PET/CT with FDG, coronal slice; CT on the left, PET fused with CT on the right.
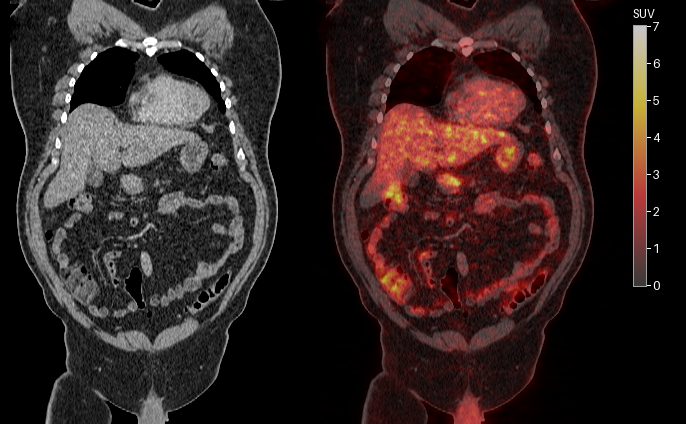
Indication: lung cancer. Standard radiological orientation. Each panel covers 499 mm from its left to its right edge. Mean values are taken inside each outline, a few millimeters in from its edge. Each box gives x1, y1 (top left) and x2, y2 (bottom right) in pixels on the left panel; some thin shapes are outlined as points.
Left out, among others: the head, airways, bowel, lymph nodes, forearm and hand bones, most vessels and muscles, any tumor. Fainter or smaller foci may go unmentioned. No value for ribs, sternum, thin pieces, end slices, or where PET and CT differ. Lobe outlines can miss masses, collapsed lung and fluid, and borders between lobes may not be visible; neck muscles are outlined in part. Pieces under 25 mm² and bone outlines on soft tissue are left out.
The plane lies in the front part of the trunk.
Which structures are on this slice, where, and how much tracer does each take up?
The gallbladder is at x1=85 y1=161 x2=102 y2=187, mean SUV 1.3. Liver x1=43 y1=103 x2=198 y2=207: mean SUV 2.6 outside the focus. Middle lobe of the right lung x1=70 y1=73 x2=131 y2=110: mean SUV 0.4. Upper lobe of the left lung outline 178,51 187,51 194,54 210,71 218,84 219,97 224,103 224,112 219,110 218,101 201,82 197,82 194,78 184,74 172,72 157,59 162,54 177,53: mean SUV 0.5. Upper lobe of the right lung, x1=82 y1=47 x2=137 y2=74, mean SUV 0.6. The pancreas is at x1=153 y1=180 x2=158 y2=185 and x1=161 y1=180 x2=168 y2=183. Stomach with its contents, x1=180 y1=139 x2=207 y2=172 and x1=124 y1=176 x2=142 y2=192, mean SUV 2.8; in or next to it: SUV up to 6.2 here. Heart muscle x1=177 y1=84 x2=209 y2=115: mean SUV 2.1. Right atrium: x1=127 y1=94 x2=137 y2=115. Left ventricle at x1=197 y1=99 x2=199 y2=102. Right ventricle x1=138 y1=73 x2=198 y2=125: mean SUV 2.0. Portal or splenic vein at x1=122 y1=144 x2=128 y2=147. Sternum at x1=143 y1=38 x2=156 y2=55. The right ribs are at x1=115 y1=39 x2=121 y2=44 and x1=91 y1=53 x2=95 y2=59 and x1=77 y1=64 x2=82 y2=72 and x1=69 y1=79 x2=74 y2=85 and x1=65 y1=94 x2=69 y2=102 and x1=62 y1=113 x2=65 y2=121 and x1=55 y1=139 x2=59 y2=147. Left ribs: x1=196 y1=53 x2=203 y2=61 and x1=211 y1=69 x2=217 y2=74 and x1=220 y1=81 x2=223 y2=91 and x1=225 y1=99 x2=229 y2=108 and x1=230 y1=122 x2=234 y2=132 and x1=237 y1=148 x2=243 y2=158.
Focal uptake at the edge of the liver, at x1=69 y1=186 x2=84 y2=203: SUV up to 5.6 here.
There is also increased uptake at x1=65 y1=274 x2=73 y2=282 (SUV up to 5.3 here), outside the named organs.